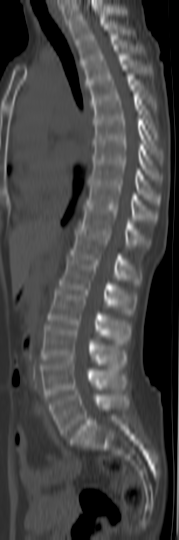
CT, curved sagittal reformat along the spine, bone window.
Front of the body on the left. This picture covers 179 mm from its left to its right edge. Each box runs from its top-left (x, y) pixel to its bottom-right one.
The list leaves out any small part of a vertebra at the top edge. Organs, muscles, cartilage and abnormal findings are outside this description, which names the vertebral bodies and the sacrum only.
The T1 vertebra is at (64, 5) to (80, 21). T2: (70, 24) to (91, 40). The T3 vertebra is at (78, 43) to (98, 60). T4 at (85, 60) to (108, 80). The T5 vertebra is at (90, 80) to (116, 104). T6: (94, 100) to (122, 119). The T7 vertebra is at (95, 120) to (124, 139). T8: (95, 145) to (125, 161). T9: (91, 165) to (123, 184). The T10 vertebra is at (89, 185) to (120, 209). The T11 vertebra is at (82, 210) to (112, 234). T12 at (73, 235) to (104, 259). The L1 vertebra is at (62, 263) to (95, 289). The L2 vertebra is at (48, 295) to (84, 324). L3 at (43, 330) to (76, 354). The L4 vertebra is at (41, 365) to (75, 394). L5 at (51, 395) to (86, 430). Sacrum and coccyx at (70, 415) to (157, 529).